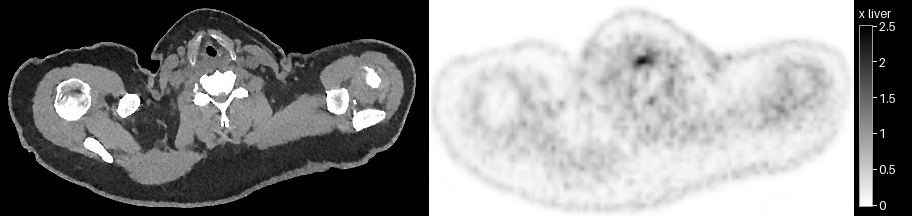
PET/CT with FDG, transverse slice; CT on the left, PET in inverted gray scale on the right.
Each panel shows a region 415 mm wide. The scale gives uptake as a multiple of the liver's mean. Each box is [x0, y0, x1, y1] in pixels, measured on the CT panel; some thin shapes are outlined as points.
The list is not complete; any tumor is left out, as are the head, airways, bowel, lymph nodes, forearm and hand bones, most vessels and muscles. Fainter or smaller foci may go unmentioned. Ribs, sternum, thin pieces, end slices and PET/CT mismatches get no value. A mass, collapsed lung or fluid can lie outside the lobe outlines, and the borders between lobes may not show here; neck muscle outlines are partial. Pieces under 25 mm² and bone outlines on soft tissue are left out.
The slice passes through the middle of the neck.
| Structure | Location | Uptake |
|---|---|---|
| left deep back muscles (part) | [232, 107, 248, 131] | mean uptake 0.7 times the liver's |
| right deep back muscles (part) | [203, 124, 211, 134] | - |
| left clavicle | [321, 90, 349, 113] | mean uptake 0.7 times the liver's |
| right clavicle | [116, 90, 141, 116] | mean uptake 0.5 times the liver's |
| left humerus | [359, 61, 386, 96] | - |
| right humerus | [53, 77, 91, 122] | mean uptake 0.2 times the liver's |
| left scapula | [353, 110, 383, 134] | mean uptake 0.5 times the liver's |
| right scapula | [84, 138, 114, 163] | - |
| cervical vertebrae (parts of two levels) | [204, 72, 231, 85] and [222, 72, 234, 93] and [202, 77, 220, 96] and outline 239,89 243,89 246,96 241,99 238,97 227,107 226,119 229,125 224,123 222,125 221,110 217,106 209,102 195,102 196,95 201,94 208,95 215,103 224,104 232,96 233,90 | - |
Focal uptake in the middle of the neck, near the midline, in front of the spine, at [205, 54, 224, 66]: peak uptake 2.3 times the liver's mean.